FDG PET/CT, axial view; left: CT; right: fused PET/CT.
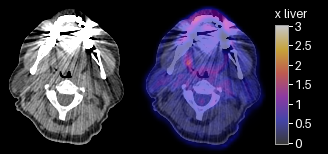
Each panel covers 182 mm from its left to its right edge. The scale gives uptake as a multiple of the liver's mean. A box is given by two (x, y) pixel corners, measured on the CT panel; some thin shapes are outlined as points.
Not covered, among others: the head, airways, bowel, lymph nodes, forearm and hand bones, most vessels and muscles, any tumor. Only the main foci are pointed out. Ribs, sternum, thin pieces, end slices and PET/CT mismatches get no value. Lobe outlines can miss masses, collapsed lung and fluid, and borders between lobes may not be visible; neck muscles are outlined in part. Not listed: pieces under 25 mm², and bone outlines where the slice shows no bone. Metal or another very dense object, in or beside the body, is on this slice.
Level of the upper cervical spine.
Anatomy and uptake:
- Cervical vertebra: outline (63, 81) (70, 81) (77, 87) (75, 92) (82, 95) (81, 100) (65, 112) (64, 119) (60, 118) (60, 112) (51, 103) (45, 88) (45, 85) (48, 85) (47, 88) (53, 90) (57, 103) (63, 107) (69, 106) (75, 94) (63, 93) (56, 88) (56, 85) and (79, 87)-(84, 92); mean uptake 0.7 times the liver's
Focal uptake at the level of the upper neck, right of the midline, in front of the spine, at (49, 60)-(53, 64): peak uptake 1.6 times the liver's mean.